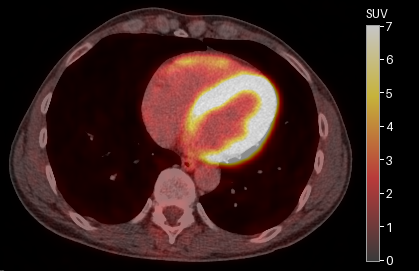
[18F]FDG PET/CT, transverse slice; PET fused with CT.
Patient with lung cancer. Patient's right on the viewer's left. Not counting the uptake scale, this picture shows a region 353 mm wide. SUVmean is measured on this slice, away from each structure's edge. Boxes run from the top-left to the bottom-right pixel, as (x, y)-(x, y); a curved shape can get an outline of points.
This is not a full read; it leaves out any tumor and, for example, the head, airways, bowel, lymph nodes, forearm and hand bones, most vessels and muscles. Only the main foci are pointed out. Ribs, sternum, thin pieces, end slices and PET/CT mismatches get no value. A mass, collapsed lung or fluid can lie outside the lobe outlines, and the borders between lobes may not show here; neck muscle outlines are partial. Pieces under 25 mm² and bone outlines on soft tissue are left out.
The slice passes through the chest.
Anatomy and uptake:
Left lower lobe: (201, 86)-(317, 233); SUVmean 0.6
Right lower lobe: (48, 66)-(179, 222); SUVmean 0.4
Right middle lobe: (66, 34)-(205, 98); SUVmean 0.3
Left upper lobe: outline (208, 39) (259, 43) (290, 63) (307, 85) (292, 88) (280, 99) (277, 85) (265, 71) (231, 51) (212, 47) (206, 42); SUVmean 0.3
Myocardium: outline (251, 69) (265, 72) (276, 85) (279, 94) (276, 116) (264, 138) (253, 147) (237, 155) (221, 155) (218, 149) (244, 142) (260, 127) (271, 102) (268, 86) (260, 78) (249, 78) (227, 98) (203, 108) (194, 121) (191, 118) (192, 106) (200, 97); above SUV 7, the top of the scale
Left atrium: (186, 125)-(216, 153); SUVmean 2.4
Right atrium: (141, 76)-(188, 145); SUVmean 1.7
Left ventricle: (195, 79)-(270, 148); SUVmean 3.8
Right ventricle: (165, 52)-(251, 110); SUVmean 2.6
Aorta: (194, 165)-(219, 192); SUVmean 1.4
Left deep back muscles: (178, 229)-(234, 253); SUVmean 0.7
Right deep back muscles: (117, 225)-(167, 248); SUVmean 0.8
Sternum: (175, 30)-(186, 36)
Vertebrae (parts of two levels): (154, 169)-(194, 221) and (152, 219)-(193, 242)
Right ribs: (66, 48)-(83, 65) and (41, 94)-(51, 113) and (40, 129)-(47, 147) and (46, 166)-(56, 193) and (132, 199)-(152, 222) and (71, 213)-(96, 230)
Left ribs: (288, 57)-(310, 81) and (318, 114)-(327, 138) and (314, 152)-(322, 173) and (295, 186)-(310, 212) and (196, 203)-(215, 228) and (251, 226)-(279, 242)